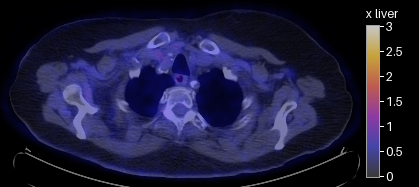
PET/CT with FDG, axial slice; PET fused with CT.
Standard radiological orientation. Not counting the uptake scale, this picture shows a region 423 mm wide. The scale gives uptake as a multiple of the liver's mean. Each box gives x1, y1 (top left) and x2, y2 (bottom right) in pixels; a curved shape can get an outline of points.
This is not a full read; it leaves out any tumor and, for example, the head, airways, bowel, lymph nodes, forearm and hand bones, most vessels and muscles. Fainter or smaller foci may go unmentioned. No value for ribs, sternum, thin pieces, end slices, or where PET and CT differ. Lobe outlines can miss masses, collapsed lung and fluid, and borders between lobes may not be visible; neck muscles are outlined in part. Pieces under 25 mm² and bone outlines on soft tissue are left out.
Level of the thoracic inlet.
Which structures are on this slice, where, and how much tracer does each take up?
| Structure | Location | Uptake |
|---|---|---|
| left upper lobe | x1=198 y1=71 x2=240 y2=125 | mean uptake 0.2 times the liver's |
| right upper lobe | x1=127 y1=68 x2=171 y2=115 | mean uptake 0.3 times the liver's |
| left thyroid lobe | x1=186 y1=47 x2=195 y2=61 | - |
| left deep back muscles | x1=184 y1=124 x2=204 y2=142 | mean uptake 0.4 times the liver's |
| right deep back muscles | x1=153 y1=118 x2=175 y2=139 | mean uptake 0.4 times the liver's |
| left clavicle | x1=201 y1=41 x2=220 y2=54 | - |
| right clavicle | x1=147 y1=35 x2=168 y2=48 | - |
| right humerus | x1=63 y1=84 x2=78 y2=91 | - |
| left scapula | outline 288,100 293,100 296,107 285,116 287,134 283,146 277,149 275,141 278,141 280,136 276,130 269,130 274,125 277,112 | - |
| right scapula | outline 69,86 80,89 83,98 97,107 97,111 84,115 86,121 81,121 81,126 85,129 83,138 76,134 73,123 78,108 68,103 63,96 64,90 | - |
| vertebrae (parts of three levels) | x1=166 y1=87 x2=189 y2=95 and x1=164 y1=94 x2=192 y2=132 and x1=186 y1=113 x2=203 y2=128 | - |
| right ribs | x1=130 y1=67 x2=138 y2=78 and x1=117 y1=100 x2=128 y2=111 | - |
| left ribs | x1=223 y1=65 x2=235 y2=80 and x1=242 y1=98 x2=251 y2=108 and x1=196 y1=112 x2=206 y2=123 and x1=235 y1=115 x2=248 y2=128 | - |